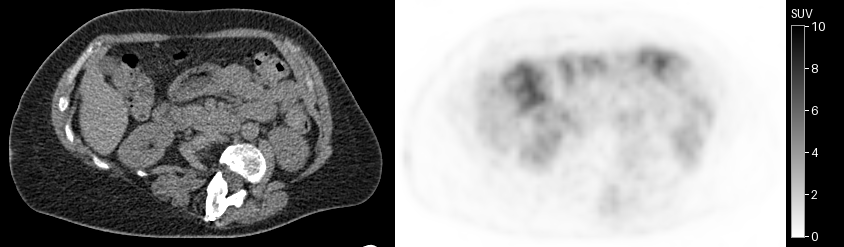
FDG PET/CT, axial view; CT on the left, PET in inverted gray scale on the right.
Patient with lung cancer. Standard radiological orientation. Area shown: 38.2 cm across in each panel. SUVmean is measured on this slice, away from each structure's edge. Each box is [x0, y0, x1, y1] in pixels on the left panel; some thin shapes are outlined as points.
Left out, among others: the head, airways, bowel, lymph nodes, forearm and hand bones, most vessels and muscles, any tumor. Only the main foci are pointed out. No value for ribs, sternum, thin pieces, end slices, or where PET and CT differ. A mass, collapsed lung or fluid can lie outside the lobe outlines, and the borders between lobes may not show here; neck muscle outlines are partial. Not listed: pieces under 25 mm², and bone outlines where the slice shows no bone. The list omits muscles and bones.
Abdominal level.
Gallbladder: [98, 56, 117, 72]. The left kidney is at [270, 127, 308, 169], mean SUV 2.3. Right kidney [118, 123, 172, 166]: mean SUV 2.8. Liver [79, 61, 128, 154]: mean SUV 2.1. The pancreas is at [190, 106, 204, 114]. The aorta is at [241, 123, 258, 139], mean SUV 1.4. The IVC is at [201, 126, 215, 134].
There is increased uptake outside the named organs at [244, 52, 275, 75] (SUV up to 6.3 here). Uptake is also increased at [109, 63, 152, 111] and [167, 61, 177, 78] (highest among them: SUV up to 6.9 here).